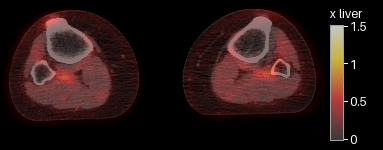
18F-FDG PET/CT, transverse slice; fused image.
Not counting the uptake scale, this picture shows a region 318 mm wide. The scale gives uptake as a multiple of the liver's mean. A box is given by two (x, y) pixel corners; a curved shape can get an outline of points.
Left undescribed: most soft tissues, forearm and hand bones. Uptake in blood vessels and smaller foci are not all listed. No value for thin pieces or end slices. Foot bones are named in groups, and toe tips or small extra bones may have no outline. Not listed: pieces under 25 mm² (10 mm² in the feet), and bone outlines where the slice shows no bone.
Lower legs.
On this slice:
Left fibula: (271, 60)-(289, 77); mean uptake 0.2 times the liver's
Right fibula: (31, 61)-(54, 85); mean uptake 0.1 times the liver's
Left tibia: (228, 16)-(270, 63); mean uptake 0.1 times the liver's
Right tibia: (46, 18)-(92, 64); mean uptake 0.1 times the liver's